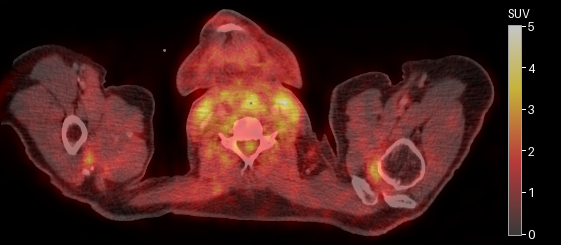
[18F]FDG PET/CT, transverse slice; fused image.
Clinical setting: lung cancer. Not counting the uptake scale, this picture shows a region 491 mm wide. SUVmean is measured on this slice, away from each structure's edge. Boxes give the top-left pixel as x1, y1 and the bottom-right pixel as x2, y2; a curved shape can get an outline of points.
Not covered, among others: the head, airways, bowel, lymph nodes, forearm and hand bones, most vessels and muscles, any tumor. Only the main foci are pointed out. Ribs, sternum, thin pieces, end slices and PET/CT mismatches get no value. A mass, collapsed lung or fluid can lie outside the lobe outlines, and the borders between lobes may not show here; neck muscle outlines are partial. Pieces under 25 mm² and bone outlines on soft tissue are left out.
Level of the middle cervical spine.
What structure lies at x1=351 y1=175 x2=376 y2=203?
Left clavicle, SUVmean 0.7.
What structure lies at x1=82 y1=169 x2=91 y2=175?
Right scapula.
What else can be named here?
Right humerus: x1=62 y1=115 x2=86 y2=155; SUVmean 0.8
Right deep back muscles (part): x1=214 y1=159 x2=237 y2=182; SUVmean 1.8
Left humerus: x1=376 y1=138 x2=424 y2=191; SUVmean 0.8
Left scapula: x1=384 y1=193 x2=415 y2=208; SUVmean 0.6
Left deep back muscles (part): x1=257 y1=159 x2=277 y2=182; SUVmean 1.7
Cervical vertebrae (parts of two levels): x1=237 y1=117 x2=257 y2=128 and outline 235,123 243,129 254,128 259,123 261,137 276,131 273,144 260,150 251,167 248,164 243,170 246,162 233,148 221,142 220,134 234,136